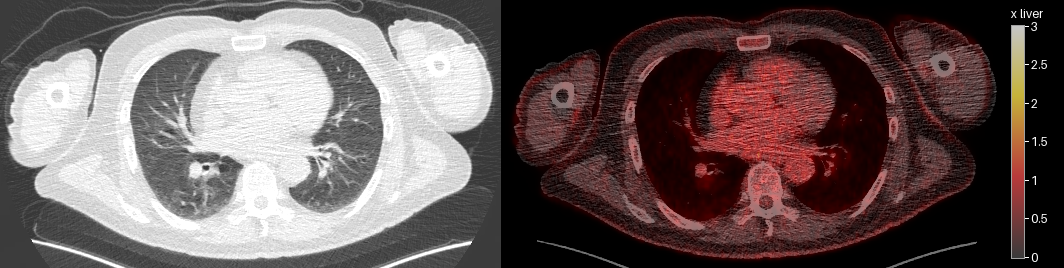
PET/CT with FDG, transverse slice (lung window); CT on the left, PET fused with CT on the right.
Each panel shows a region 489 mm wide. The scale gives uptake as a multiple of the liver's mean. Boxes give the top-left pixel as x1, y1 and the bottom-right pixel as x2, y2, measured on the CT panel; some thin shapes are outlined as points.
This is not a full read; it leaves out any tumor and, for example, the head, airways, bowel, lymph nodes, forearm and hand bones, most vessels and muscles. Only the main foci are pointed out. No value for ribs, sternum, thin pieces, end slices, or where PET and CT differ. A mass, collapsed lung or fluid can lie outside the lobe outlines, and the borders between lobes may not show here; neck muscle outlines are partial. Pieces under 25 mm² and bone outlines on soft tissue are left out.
Chest.
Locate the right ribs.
At x1=134 y1=59 x2=154 y2=81 and x1=121 y1=104 x2=129 y2=122 and x1=124 y1=139 x2=136 y2=172 and x1=236 y1=193 x2=241 y2=201 and outline 154,201 172,215 185,221 195,222 194,224 199,227 180,228 172,225 156,210 152,204.
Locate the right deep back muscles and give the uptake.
At x1=215 y1=219 x2=258 y2=240; mean uptake 0.3 times the liver's.
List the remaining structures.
Vertebrae (parts of two levels): x1=228 y1=162 x2=292 y2=223 and x1=261 y1=219 x2=266 y2=234; mean uptake 0.7 times the liver's
Right upper lobe: x1=157 y1=51 x2=217 y2=70
Left ventricle: x1=284 y1=84 x2=317 y2=115; mean uptake 0.6 times the liver's
Right scapula: x1=122 y1=202 x2=148 y2=222
Right atrium: x1=205 y1=81 x2=218 y2=109
Right humerus: x1=46 y1=82 x2=68 y2=108; mean uptake 0.2 times the liver's
Right lower lobe: x1=145 y1=155 x2=242 y2=220 and x1=195 y1=158 x2=205 y2=162; mean uptake 0.3 times the liver's
Left upper lobe: x1=283 y1=42 x2=380 y2=144; mean uptake 0.2 times the liver's
Left ribs: x1=339 y1=45 x2=362 y2=62 and x1=379 y1=88 x2=389 y2=102 and x1=384 y1=118 x2=392 y2=140 and outline 378,172 380,175 369,197 354,213 345,216 356,206 356,201 367,188 375,173
Aorta: x1=215 y1=83 x2=257 y2=117 and x1=278 y1=155 x2=307 y2=183; mean uptake 0.9 times the liver's
Left atrium: x1=225 y1=110 x2=289 y2=157; mean uptake 0.9 times the liver's
Right ventricle: x1=238 y1=56 x2=298 y2=92; mean uptake 0.8 times the liver's
Left deep back muscles: x1=270 y1=218 x2=311 y2=237; mean uptake 0.4 times the liver's
Left humerus: x1=425 y1=53 x2=449 y2=76; mean uptake 0.2 times the liver's
Myocardium: x1=270 y1=71 x2=331 y2=129; mean uptake 0.5 times the liver's
Left lower lobe: x1=288 y1=140 x2=379 y2=213; mean uptake 0.3 times the liver's
Sternum: x1=231 y1=35 x2=267 y2=50
Right middle lobe: x1=129 y1=65 x2=204 y2=177; mean uptake 0.2 times the liver's
Left scapula: x1=391 y1=193 x2=396 y2=200